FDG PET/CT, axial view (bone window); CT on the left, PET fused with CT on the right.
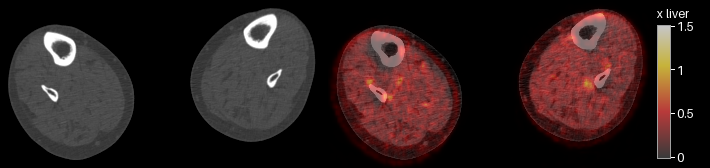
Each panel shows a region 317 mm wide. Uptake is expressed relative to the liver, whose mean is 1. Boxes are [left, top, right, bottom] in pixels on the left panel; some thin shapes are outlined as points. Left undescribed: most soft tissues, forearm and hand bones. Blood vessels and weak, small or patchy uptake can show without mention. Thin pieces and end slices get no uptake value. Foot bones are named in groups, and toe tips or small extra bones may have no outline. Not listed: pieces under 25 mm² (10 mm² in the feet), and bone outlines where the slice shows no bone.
Lower legs.
[{"structure": "left fibula", "location": "[266, 69, 281, 88]"}, {"structure": "right fibula", "location": "[41, 84, 58, 102]"}, {"structure": "left tibia", "location": "[243, 13, 277, 50]", "uptake": "about 0.1 x liver"}, {"structure": "right tibia", "location": "[42, 31, 76, 67]", "uptake": "about 0.1 x liver"}]